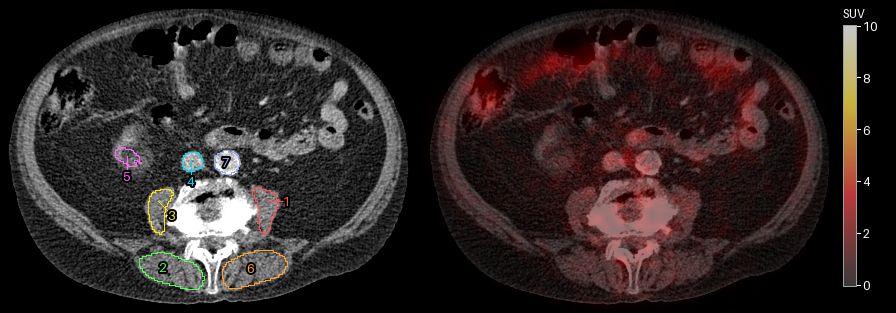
PET/CT with FDG, transverse slice; left: CT; right: fused PET/CT.
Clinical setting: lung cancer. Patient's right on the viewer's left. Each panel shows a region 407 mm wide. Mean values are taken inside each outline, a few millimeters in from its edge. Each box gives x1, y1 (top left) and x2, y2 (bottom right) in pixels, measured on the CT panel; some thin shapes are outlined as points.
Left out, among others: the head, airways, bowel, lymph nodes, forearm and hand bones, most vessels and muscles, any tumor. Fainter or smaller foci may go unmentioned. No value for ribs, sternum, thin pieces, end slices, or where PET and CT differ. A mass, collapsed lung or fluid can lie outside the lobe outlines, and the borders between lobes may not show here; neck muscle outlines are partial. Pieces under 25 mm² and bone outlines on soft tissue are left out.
Abdominal level.
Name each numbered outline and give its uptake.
1: left psoas, SUVmean 1.3
2: right deep back muscles, SUVmean 0.8
3: right psoas, SUVmean 1.2
4: inferior vena cava, SUVmean 2.0
5: right kidney
6: left deep back muscles, SUVmean 0.8
7: aorta, SUVmean 1.6
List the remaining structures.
Vertebrae (parts of two levels): x1=181 y1=201 x2=243 y2=235 and x1=183 y1=239 x2=199 y2=260 and x1=226 y1=239 x2=238 y2=252 and outline 228,246 230,254 219,262 216,292 211,294 206,291 208,272 205,264 199,258 192,257 192,253 195,249 204,249 213,258 219,250; SUVmean 1.3